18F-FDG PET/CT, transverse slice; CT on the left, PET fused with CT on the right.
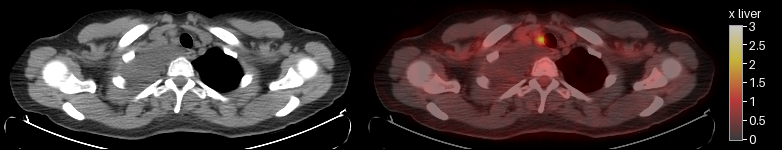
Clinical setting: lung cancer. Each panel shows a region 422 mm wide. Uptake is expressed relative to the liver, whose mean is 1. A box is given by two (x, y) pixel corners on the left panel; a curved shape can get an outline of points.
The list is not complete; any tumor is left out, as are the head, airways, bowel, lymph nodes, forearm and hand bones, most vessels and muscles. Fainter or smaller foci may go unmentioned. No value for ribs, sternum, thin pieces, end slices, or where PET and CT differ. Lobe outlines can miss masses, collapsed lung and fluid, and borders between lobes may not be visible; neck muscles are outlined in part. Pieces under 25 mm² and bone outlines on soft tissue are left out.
The slice passes through the thoracic inlet.
| Structure | Location | Uptake |
|---|---|---|
| left upper lobe | (193, 49)-(241, 91) | mean uptake 0.2 times the liver's |
| left deep back muscles | (183, 92)-(205, 110) | mean uptake 0.3 times the liver's |
| right deep back muscles | (152, 91)-(174, 110) | mean uptake 0.3 times the liver's |
| left clavicle | (212, 28)-(238, 46) | - |
| right clavicle | (119, 26)-(145, 49) | - |
| left humerus | (293, 56)-(319, 82) | - |
| right humerus | (42, 59)-(72, 89) | mean uptake 0.3 times the liver's |
| left scapula | (269, 67)-(302, 90) and (278, 97)-(299, 115) | mean uptake 0.5 times the liver's |
| right scapula | (61, 75)-(95, 94) and (62, 103)-(82, 118) | mean uptake 0.4 times the liver's |
| vertebrae (parts of two levels) | (168, 58)-(192, 76) and (154, 80)-(174, 95) and (186, 80)-(193, 86) and (169, 85)-(192, 111) and (193, 88)-(204, 97) | mean uptake 0.8 times the liver's |
| right ribs | (123, 53)-(133, 62) and (114, 78)-(124, 87) and (130, 80)-(160, 101) | - |
| left ribs | (225, 50)-(236, 57) and (241, 76)-(250, 86) and (197, 80)-(222, 99) | - |
Focal uptake in the lower neck or upper chest, near the midline, at (173, 35)-(181, 43): peak uptake 2.1 times the liver's mean.